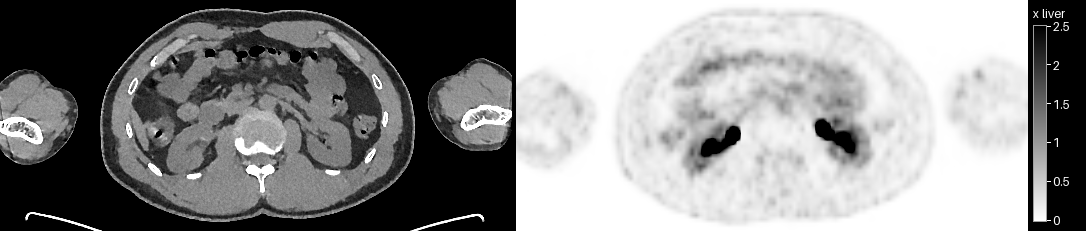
FDG PET/CT, axial view; left: CT; right: PET, darker meaning more uptake.
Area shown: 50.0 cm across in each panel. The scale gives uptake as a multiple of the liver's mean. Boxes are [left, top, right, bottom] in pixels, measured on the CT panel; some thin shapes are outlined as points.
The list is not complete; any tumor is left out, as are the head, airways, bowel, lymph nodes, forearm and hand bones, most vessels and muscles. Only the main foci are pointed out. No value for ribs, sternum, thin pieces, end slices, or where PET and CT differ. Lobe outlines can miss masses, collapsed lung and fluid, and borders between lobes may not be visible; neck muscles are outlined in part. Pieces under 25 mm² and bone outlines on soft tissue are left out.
The slice passes through the abdomen.
[{"structure": "left kidney", "location": "[307, 120, 350, 166]", "uptake": "mean uptake 1.4 times the liver's"}, {"structure": "right kidney", "location": "[167, 125, 211, 172]", "uptake": "mean uptake 1.4 times the liver's"}, {"structure": "liver", "location": "[132, 113, 146, 147]"}, {"structure": "pancreas", "location": "[221, 93, 235, 104]"}, {"structure": "aorta", "location": "[259, 94, 275, 110]", "uptake": "mean uptake 0.9 times the liver's"}, {"structure": "inferior vena cava", "location": "[227, 100, 248, 121]"}, {"structure": "left deep back muscles", "location": "[268, 166, 351, 205]", "uptake": "mean uptake 0.2 times the liver's"}, {"structure": "right deep back muscles", "location": "[172, 172, 256, 208]", "uptake": "mean uptake 0.2 times the liver's"}, {"structure": "left psoas", "location": "[286, 122, 299, 154]"}, {"structure": "right psoas", "location": "[217, 129, 234, 161]", "uptake": "mean uptake 0.3 times the liver's"}, {"structure": "left humerus", "location": "[461, 104, 511, 130]", "uptake": "mean uptake 0.1 times the liver's"}, {"structure": "right humerus", "location": "[0, 116, 43, 144]", "uptake": "mean uptake 0.1 times the liver's"}, {"structure": "vertebra", "location": "[238, 147, 271, 155] and outline 250,165 258,170 269,165 274,168 274,172 264,177 264,192 261,192 258,177 245,172"}, {"structure": "right ribs", "location": "[129, 78, 137, 93] and [126, 123, 131, 136] and [147, 163, 160, 174] and [188, 172, 200, 178]"}, {"structure": "left ribs", "location": "[372, 74, 380, 88] and [383, 111, 387, 125] and [365, 148, 374, 162] and [326, 169, 339, 174]"}]
Increased uptake in or close to the left kidney lies at [299, 119, 339, 153]; peak above 2.5 times the liver's mean, the top of the scale. Increased uptake in or close to the right kidney lies at [185, 126, 224, 156]; peak above 2.5 times the liver's mean, the top of the scale.